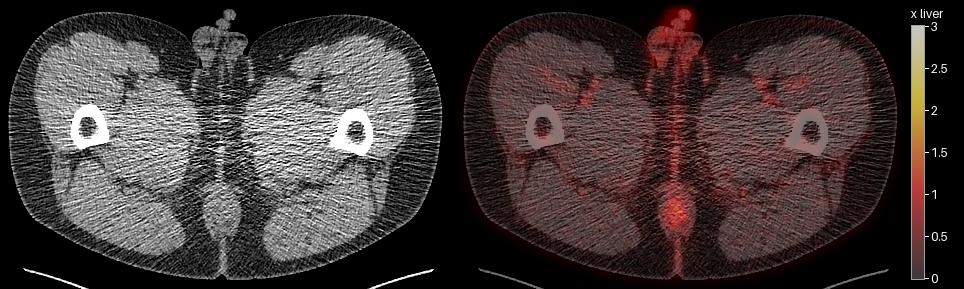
18F-FDG PET/CT, axial view; left: CT; right: fused PET/CT.
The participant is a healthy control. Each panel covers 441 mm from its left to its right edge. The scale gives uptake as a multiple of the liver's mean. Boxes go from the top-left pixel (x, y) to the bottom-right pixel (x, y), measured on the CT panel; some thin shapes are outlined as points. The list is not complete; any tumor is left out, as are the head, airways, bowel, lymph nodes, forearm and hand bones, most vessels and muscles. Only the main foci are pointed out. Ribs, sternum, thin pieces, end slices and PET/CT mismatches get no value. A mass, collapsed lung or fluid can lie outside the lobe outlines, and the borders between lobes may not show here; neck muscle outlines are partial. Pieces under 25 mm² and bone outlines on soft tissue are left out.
Upper thighs.
The left gluteus maximus is at (268, 169) to (378, 256), mean uptake 0.2 times the liver's. Right gluteus maximus, (57, 166) to (180, 251), mean uptake 0.2 times the liver's. The left femur is at (327, 108) to (373, 155), mean uptake 0.2 times the liver's. Right femur, (70, 104) to (109, 148), mean uptake 0.2 times the liver's.